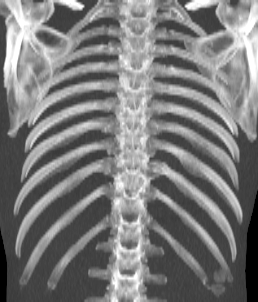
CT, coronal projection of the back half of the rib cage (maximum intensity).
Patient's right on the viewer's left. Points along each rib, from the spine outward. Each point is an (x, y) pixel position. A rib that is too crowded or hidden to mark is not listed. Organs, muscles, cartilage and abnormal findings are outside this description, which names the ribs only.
Right 1st rib: (109, 4) (88, 13)
Right 2nd rib: (109, 13)
Right 3rd rib: (108, 30) (87, 34)
Right 4th rib: (107, 49) (86, 51)
Right 5th rib: (106, 66) (85, 68) (64, 75)
Right 6th rib: (105, 85) (84, 87) (63, 94)
Right 7th rib: (104, 104) (83, 108) (61, 117)
Right 8th rib: (103, 125) (82, 128) (61, 139)
Right 9th rib: (103, 144) (82, 151) (61, 164)
Right 10th rib: (102, 166) (80, 175) (58, 189)
Right 11th rib: (100, 191) (78, 207) (58, 225)
Right 12th rib: (99, 227) (78, 245) (56, 274)
Left 1st rib: (167, 4)
Left 2nd rib: (167, 15)
Left 3rd rib: (166, 34)
Left 4th rib: (166, 50) (186, 55)
Left 5th rib: (164, 70) (185, 74) (205, 82)
Left 6th rib: (163, 87) (184, 91) (204, 100)
Left 7th rib: (162, 107) (182, 111) (203, 121)
Left 8th rib: (161, 126) (182, 131) (203, 144)
Left 9th rib: (161, 145) (182, 155) (202, 170)
Left 10th rib: (160, 168) (180, 181) (199, 197)
Left 11th rib: (158, 195) (178, 210) (199, 229)
Left 12th rib: (158, 229) (178, 248) (198, 270)